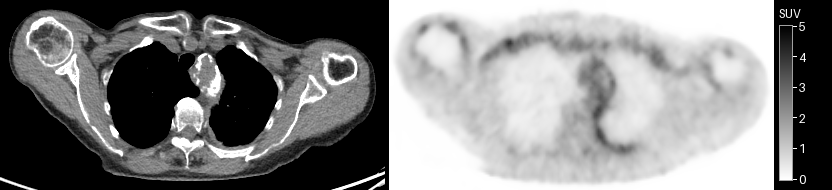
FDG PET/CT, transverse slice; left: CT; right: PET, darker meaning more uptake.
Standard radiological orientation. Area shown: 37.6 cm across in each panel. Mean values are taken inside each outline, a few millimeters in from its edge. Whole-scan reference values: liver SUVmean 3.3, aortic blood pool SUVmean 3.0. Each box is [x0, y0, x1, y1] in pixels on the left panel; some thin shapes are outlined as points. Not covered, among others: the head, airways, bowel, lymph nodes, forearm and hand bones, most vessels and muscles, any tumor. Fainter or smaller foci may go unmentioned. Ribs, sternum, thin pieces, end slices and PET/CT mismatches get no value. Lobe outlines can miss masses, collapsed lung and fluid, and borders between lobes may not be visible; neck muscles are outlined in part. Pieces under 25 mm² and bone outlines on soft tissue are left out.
Chest.
[{"structure": "upper lobe of the left lung", "location": "[209, 45, 276, 146]", "uptake": "mean SUV 0.6, well below the liver"}, {"structure": "upper lobe of the right lung", "location": "[108, 42, 198, 146]", "uptake": "mean SUV 0.5, well below the liver"}, {"structure": "aorta", "location": "[203, 70, 211, 78]"}, {"structure": "left paraspinal muscles", "location": "[191, 148, 213, 164]", "uptake": "mean SUV 1.7"}, {"structure": "right paraspinal muscles", "location": "[160, 147, 183, 164]", "uptake": "mean SUV 1.4"}, {"structure": "left clavicle", "location": "[208, 20, 241, 33]"}, {"structure": "right clavicle", "location": "[139, 15, 187, 31]", "uptake": "mean SUV 0.8"}, {"structure": "left humerus", "location": "[318, 51, 356, 85]", "uptake": "mean SUV 0.4"}, {"structure": "right humerus", "location": "[26, 17, 72, 67]", "uptake": "mean SUV 0.6"}, {"structure": "left scapula", "location": "outline 310,76 320,81 325,87 325,94 300,108 293,126 282,141 262,154 246,159 247,153 260,153 283,138 294,119", "uptake": "mean SUV 0.9"}, {"structure": "right scapula", "location": "outline 71,54 75,55 79,70 79,94 89,121 121,154 108,147 88,122 69,77 56,72 56,68", "uptake": "mean SUV 1.0"}, {"structure": "vertebrae (parts of two levels)", "location": "[178, 97, 199, 108] and [176, 107, 202, 130] and [171, 137, 202, 156]", "uptake": "mean SUV 1.7"}, {"structure": "right ribs", "location": "[130, 38, 150, 51] and [103, 72, 111, 85] and [105, 103, 109, 114] and [111, 127, 118, 137]"}, {"structure": "left ribs", "location": "[238, 45, 256, 60] and [274, 78, 282, 90] and [275, 101, 280, 109] and [265, 119, 272, 129] and [208, 145, 250, 157]"}]